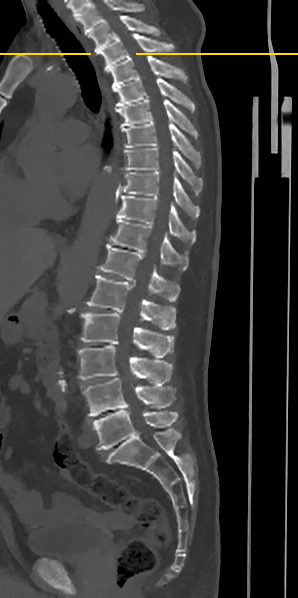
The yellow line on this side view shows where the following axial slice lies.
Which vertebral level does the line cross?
Level: T3.
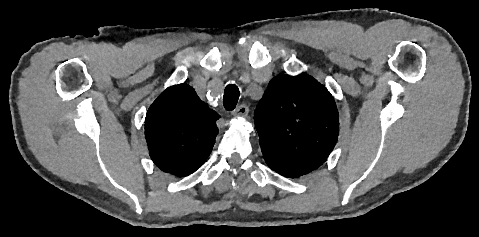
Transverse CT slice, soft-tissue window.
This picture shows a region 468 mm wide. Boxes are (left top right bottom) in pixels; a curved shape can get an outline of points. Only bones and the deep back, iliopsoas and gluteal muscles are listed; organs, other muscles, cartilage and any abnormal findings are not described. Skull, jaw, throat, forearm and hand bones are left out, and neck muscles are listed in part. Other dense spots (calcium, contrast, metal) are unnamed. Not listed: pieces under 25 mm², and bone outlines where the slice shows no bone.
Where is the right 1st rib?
At (165 65 187 86).
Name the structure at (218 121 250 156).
T3 vertebra.
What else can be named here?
Right humerus: (54 58 90 99)
Right clavicle: (199 47 221 71)
Part of T4: (202 156 229 184) and (250 170 266 186) and (241 159 250 169)
Right deep back muscles: (201 174 230 200)
Left humerus: (391 41 427 82)
Left scapula: outline 397,106 402,107 402,115 388,129 376,165 353,190 347,203 343,203 349,187 365,175 377,158 383,135 381,112
Left clavicle: (249 41 271 68)
Right 3rd rib: (141 157 150 172)
Sternum: (237 37 249 50)
Left 2nd rib: (325 74 341 98)
Left 3rd rib: (328 148 340 167)
Left 4th rib: outline 252,156 256,156 275,174 295,184 304,185 307,189 298,193 274,185 266,180
Left deep back muscles: (239 176 269 198)
Right 2nd rib: (134 105 146 127)
Right scapula: outline 83,100 89,101 86,108 98,124 102,165 116,185 136,199 141,211 137,212 134,202 111,183 100,168 96,146 77,131 79,103
Right 4th rib: outline 216,149 219,152 218,158 202,175 201,180 181,191 167,190 168,184 181,181 195,173
Left 1st rib: (284 53 304 73)